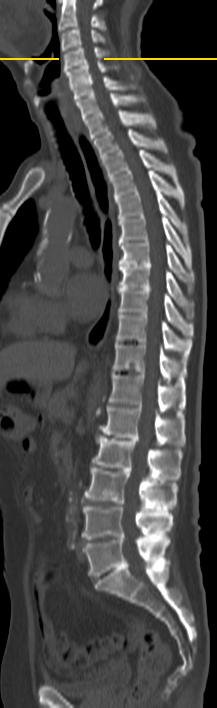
The yellow line on this side view shows where the following axial slice lies.
The slice is at C4.
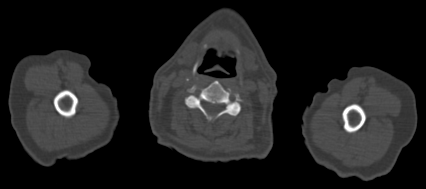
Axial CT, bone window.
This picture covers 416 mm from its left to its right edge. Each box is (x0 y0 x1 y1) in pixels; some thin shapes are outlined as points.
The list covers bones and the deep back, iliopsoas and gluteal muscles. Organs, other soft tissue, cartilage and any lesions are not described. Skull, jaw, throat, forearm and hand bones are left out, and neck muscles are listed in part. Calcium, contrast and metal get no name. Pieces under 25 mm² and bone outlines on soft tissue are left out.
C4 vertebra: (185 80 241 119). Part of C5 at (185 96 199 103). Left humerus: (342 104 365 133). Right humerus: (54 90 78 118).